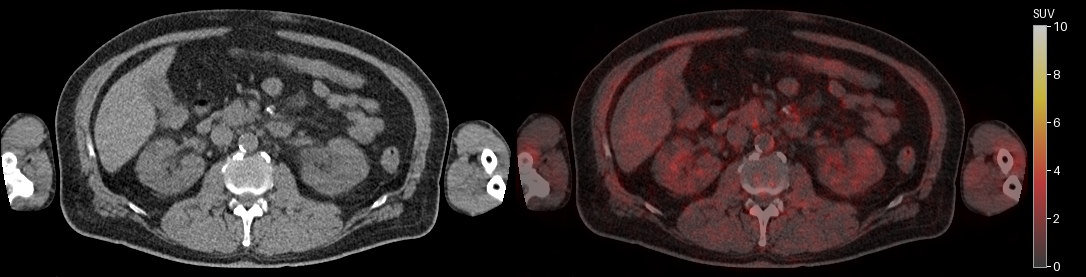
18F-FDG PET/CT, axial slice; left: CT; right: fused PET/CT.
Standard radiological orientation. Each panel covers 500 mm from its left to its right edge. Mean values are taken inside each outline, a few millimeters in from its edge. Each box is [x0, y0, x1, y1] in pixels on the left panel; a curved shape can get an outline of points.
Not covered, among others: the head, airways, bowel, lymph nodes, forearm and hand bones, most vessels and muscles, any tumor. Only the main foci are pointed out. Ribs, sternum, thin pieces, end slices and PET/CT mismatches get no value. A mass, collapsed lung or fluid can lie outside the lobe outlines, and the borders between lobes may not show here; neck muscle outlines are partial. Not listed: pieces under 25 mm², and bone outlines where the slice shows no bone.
Abdomen.
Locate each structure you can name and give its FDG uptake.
The gallbladder is at [144, 77, 173, 109], mean SUV 1.0. The left kidney is at [301, 137, 368, 195], mean SUV 1.5. Right kidney, [137, 139, 203, 193], mean SUV 1.5. Liver [94, 46, 174, 172]: mean SUV 1.2. Pancreas, [214, 100, 254, 126], mean SUV 1.4. Aorta, [238, 133, 257, 150], mean SUV 0.7. IVC [211, 125, 233, 146]: mean SUV 1.1. The left paraspinal muscles are at [254, 208, 334, 252], mean SUV 0.8. The right paraspinal muscles are at [166, 210, 240, 250], mean SUV 0.9. The left psoas muscle is at [275, 165, 297, 198], mean SUV 1.0. Right psoas muscle [201, 165, 222, 199]: mean SUV 1.2. Vertebrae (parts of two levels): [261, 153, 270, 161] and [234, 154, 242, 158] and [228, 183, 262, 193] and [229, 199, 236, 207] and [258, 199, 267, 210] and outline 255,205 262,213 251,219 248,228 250,241 248,244 243,244 243,219 234,213 234,210 242,207 248,211. Right rib at [129, 202, 143, 212]. Left rib: [372, 196, 385, 207].